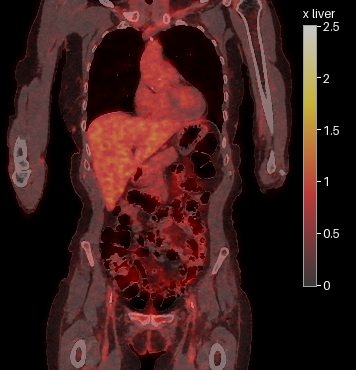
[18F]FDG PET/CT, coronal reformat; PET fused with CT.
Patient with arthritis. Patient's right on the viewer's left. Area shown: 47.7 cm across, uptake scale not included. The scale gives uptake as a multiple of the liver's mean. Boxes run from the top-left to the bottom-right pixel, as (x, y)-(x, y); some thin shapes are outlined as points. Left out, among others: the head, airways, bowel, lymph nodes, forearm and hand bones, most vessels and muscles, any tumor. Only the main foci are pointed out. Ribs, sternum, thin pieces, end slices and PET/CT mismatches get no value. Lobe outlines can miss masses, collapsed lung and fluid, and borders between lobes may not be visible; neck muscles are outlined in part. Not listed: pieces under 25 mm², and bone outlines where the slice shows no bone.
The plane lies in the front part of the trunk.
On this slice:
- Liver: (87, 111)-(181, 210); here 1.0 times the whole liver's mean
- Left lower lobe: (213, 119)-(222, 126)
- Right lower lobe: (85, 115)-(95, 125)
- Right middle lobe: (86, 79)-(137, 116); mean uptake 0.1 times the liver's
- Left upper lobe: (159, 25)-(223, 119); mean uptake 0.1 times the liver's
- Right upper lobe: (88, 26)-(143, 81); mean uptake 0.1 times the liver's
- Pancreas: (144, 145)-(177, 184); mean uptake 0.7 times the liver's
- Stomach: (176, 121)-(206, 153); mean uptake 0.3 times the liver's
- Left thyroid lobe: (149, 0)-(160, 13); mean uptake 0.5 times the liver's
- Right thyroid lobe: (139, 0)-(148, 11)
- Myocardium: outline (178, 84) (190, 85) (201, 91) (205, 100) (205, 109) (198, 118) (193, 120) (181, 119) (169, 109) (165, 95) (170, 90) (170, 87); mean uptake 0.6 times the liver's
- Right atrium: (133, 79)-(154, 114); mean uptake 0.8 times the liver's
- Left ventricle: (175, 90)-(201, 116); mean uptake 0.7 times the liver's
- Right ventricle: (150, 94)-(180, 120); mean uptake 0.8 times the liver's
- Aorta: (140, 42)-(165, 91); mean uptake 0.9 times the liver's
- Left external iliac or femoral artery: (190, 294)-(196, 311)
- Right external iliac or femoral artery: (106, 287)-(111, 310)
- Left femoral vein: (186, 301)-(189, 310)
- Right femoral vein: (112, 301)-(114, 308)
- Main pulmonary artery: (161, 62)-(177, 85); mean uptake 0.8 times the liver's
- Left gluteus medius: (225, 281)-(229, 289)
- Left gluteus minimus: (221, 262)-(224, 269)
- Left iliopsoas: (198, 261)-(214, 311); mean uptake 0.3 times the liver's
- Right iliopsoas: (90, 264)-(105, 305); mean uptake 0.3 times the liver's
- Left pubic bone: (151, 314)-(174, 326); mean uptake 0.7 times the liver's
- Left ilium: outline (222, 246) (228, 247) (228, 253) (223, 257) (215, 273) (212, 274) (212, 270); mean uptake 0.3 times the liver's
- Right pubic bone near the pubic tubercle: (128, 311)-(149, 324); mean uptake 0.8 times the liver's
- Right ilium: (81, 239)-(92, 265)
- Left clavicle: (163, 14)-(169, 23)
- Right clavicle: (124, 10)-(138, 20) and (100, 0)-(111, 5)
- Left femur: (209, 341)-(225, 369); mean uptake 0.2 times the liver's
- Right femur: (70, 337)-(85, 366); mean uptake 0.3 times the liver's
- Left humerus: outline (239, 0) (260, 0) (258, 24) (271, 104) (271, 130) (266, 118) (266, 111) (263, 108) (263, 100) (261, 99) (245, 21) (236, 9) and (267, 152)-(274, 171); mean uptake 0.2 times the liver's
- Right humerus: (13, 135)-(28, 170); mean uptake 0.1 times the liver's
- Left scapula: (223, 0)-(230, 4)
- Right ribs: (117, 19)-(127, 29) and (101, 31)-(107, 36) and (92, 46)-(95, 51) and (86, 64)-(89, 71) and (84, 84)-(86, 91) and (82, 101)-(85, 109) and (81, 121)-(84, 130) and (85, 144)-(89, 155) and (84, 160)-(88, 169)
- Left ribs: (175, 19)-(186, 25) and (197, 26)-(203, 31) and (211, 40)-(215, 45) and (219, 57)-(222, 64) and (223, 76)-(226, 83) and (223, 91)-(226, 101) and (223, 110)-(226, 120) and (222, 137)-(224, 146) and (223, 155)-(227, 164)